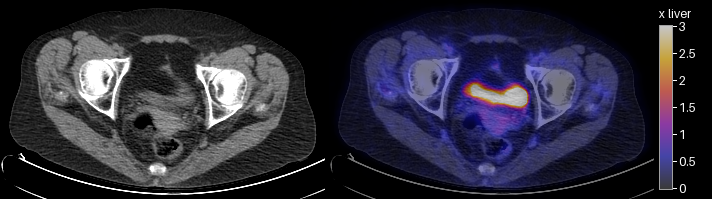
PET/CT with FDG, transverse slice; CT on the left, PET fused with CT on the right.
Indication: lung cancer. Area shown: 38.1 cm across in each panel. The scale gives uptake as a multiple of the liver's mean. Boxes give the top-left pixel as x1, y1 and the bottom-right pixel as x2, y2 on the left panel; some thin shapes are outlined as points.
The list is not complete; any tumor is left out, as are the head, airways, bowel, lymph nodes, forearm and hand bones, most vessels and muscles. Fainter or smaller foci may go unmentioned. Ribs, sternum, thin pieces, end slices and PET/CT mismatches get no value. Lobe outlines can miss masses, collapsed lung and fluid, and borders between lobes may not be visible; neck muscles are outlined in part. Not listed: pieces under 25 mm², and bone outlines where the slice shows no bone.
Pelvis.
| Structure | Location | Uptake |
|---|---|---|
| bladder | x1=182 y1=97 x2=191 y2=102 | - |
| left external iliac or femoral artery | x1=210 y1=52 x2=215 y2=57 | - |
| right external iliac or femoral artery | x1=113 y1=44 x2=117 y2=49 | - |
| left external iliac or femoral vein | x1=200 y1=57 x2=209 y2=65 | - |
| right external iliac or femoral vein | x1=117 y1=47 x2=123 y2=55 | - |
| left gluteus maximus | outline 272,115 278,117 277,125 256,143 200,174 188,178 178,175 181,168 197,152 | about 0.2 x liver |
| right gluteus maximus | outline 47,103 79,120 119,147 139,170 139,178 129,177 67,138 49,118 45,108 | about 0.3 x liver |
| left gluteus medius | x1=259 y1=104 x2=273 y2=116 | - |
| right gluteus medius | x1=36 y1=53 x2=60 y2=101 | about 0.4 x liver |
| left gluteus minimus | x1=252 y1=67 x2=264 y2=102 | - |
| right gluteus minimus | x1=56 y1=56 x2=77 y2=98 | - |
| left iliopsoas muscle | x1=212 y1=48 x2=247 y2=67 | about 0.3 x liver |
| right iliopsoas muscle | x1=78 y1=35 x2=113 y2=56 | about 0.4 x liver |
| left pelvic bone around the acetabulum | outline 197,65 219,70 215,82 217,95 240,104 231,115 210,127 208,96 198,77 | about 0.3 x liver |
| right pelvic bone around the acetabulum | x1=83 y1=58 x2=129 y2=118 | about 0.4 x liver |
| coccyx or lowest sacrum | x1=149 y1=165 x2=165 y2=174 | - |
| left femur | x1=213 y1=69 x2=246 y2=104 | about 0.1 x liver |
| right femur | x1=79 y1=59 x2=113 y2=95 | about 0.2 x liver |
Increased uptake in or close to the bladder lies at x1=138 y1=83 x2=198 y2=107; peak above the display maximum of 3 x liver.